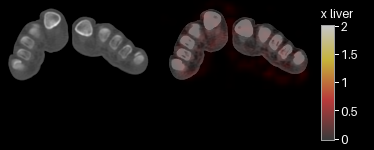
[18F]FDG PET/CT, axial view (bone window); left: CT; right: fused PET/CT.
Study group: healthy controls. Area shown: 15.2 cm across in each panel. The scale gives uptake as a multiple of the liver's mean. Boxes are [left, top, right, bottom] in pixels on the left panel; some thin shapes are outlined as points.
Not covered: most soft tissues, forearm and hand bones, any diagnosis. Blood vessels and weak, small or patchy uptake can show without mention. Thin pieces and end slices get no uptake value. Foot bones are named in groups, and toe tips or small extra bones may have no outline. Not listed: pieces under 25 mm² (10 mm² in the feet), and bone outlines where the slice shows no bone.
Ankle or foot level.
Left metatarsal and toe bones, [98, 26, 131, 57] and [75, 20, 92, 37] and [134, 52, 143, 63], mean uptake 0.1 times the liver's. The right metatarsal and toe bones are at [13, 24, 40, 70] and [44, 11, 60, 29], mean uptake 0.1 times the liver's.